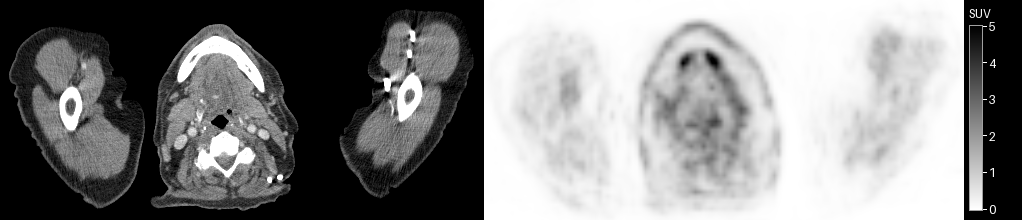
PET/CT with FDG, axial slice; left: CT; right: PET, darker meaning more uptake.
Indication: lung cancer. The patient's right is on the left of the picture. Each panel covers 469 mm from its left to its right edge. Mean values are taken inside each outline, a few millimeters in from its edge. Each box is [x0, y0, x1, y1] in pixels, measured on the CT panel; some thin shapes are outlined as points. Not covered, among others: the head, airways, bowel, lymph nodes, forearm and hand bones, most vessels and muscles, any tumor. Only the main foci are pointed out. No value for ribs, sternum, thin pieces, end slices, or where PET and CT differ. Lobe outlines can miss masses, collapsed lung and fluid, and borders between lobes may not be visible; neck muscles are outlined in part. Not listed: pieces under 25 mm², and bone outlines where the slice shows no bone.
Level of the middle cervical spine.
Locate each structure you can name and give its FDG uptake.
| Structure | Location | Uptake |
|---|---|---|
| left humerus | [398, 73, 421, 121] | mean SUV 0.9 |
| right humerus | [60, 86, 81, 130] | mean SUV 0.9 |
| cervical vertebrae (parts of two levels) | [212, 132, 236, 150] and [228, 140, 238, 154] and outline 211,143 218,151 218,154 212,154 211,157 225,171 234,165 237,155 243,149 250,149 255,156 251,161 237,162 226,176 215,165 200,168 196,164 196,158 202,149 208,155 211,153 | mean SUV 1.9 |
Focal uptake at the level of the middle of the neck, over 4 cm in front of the spine, near the midline, at [221, 51, 236, 72]: peak above the display maximum of SUV 5. There is a focus of increased uptake at the level of the middle of the neck, over 4 cm in front of the spine (SUV up to 4.9 here), at [195, 54, 208, 70]. A focus of increased uptake lies at the level of the middle of the neck, near the midline, next to the spine, at [219, 115, 236, 133]; SUV up to 3.7 here. A focus of increased uptake lies at the level of the middle of the neck, left of the midline, in front of the spine, at [246, 97, 260, 114]; SUV up to 3.3 here. Focal uptake at the level of the middle of the neck, over 4 cm in front of the spine, at [237, 76, 244, 84]: SUV up to 3.1 here. A focus of increased uptake lies at the level of the middle of the neck, right of the midline, in front of the spine, at [181, 102, 191, 111]; SUV up to 3.0 here.